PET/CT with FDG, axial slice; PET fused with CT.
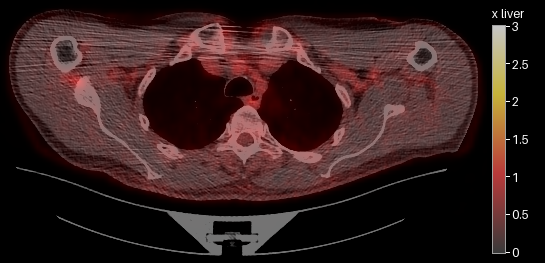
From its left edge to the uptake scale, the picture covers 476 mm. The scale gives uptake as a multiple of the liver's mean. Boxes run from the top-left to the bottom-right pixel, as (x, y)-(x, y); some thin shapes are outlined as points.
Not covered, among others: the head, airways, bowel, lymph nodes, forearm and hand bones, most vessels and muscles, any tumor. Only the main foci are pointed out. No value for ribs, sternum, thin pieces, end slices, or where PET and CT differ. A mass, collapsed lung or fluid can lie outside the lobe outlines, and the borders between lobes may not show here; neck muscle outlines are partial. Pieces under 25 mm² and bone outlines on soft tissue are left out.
Thoracic level.
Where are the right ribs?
At (170, 46)-(190, 64) and (139, 69)-(155, 94) and (140, 114)-(149, 130) and (222, 125)-(229, 136) and (157, 143)-(183, 158).
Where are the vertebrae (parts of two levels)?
At (237, 106)-(258, 116) and outline (234, 117) (261, 123) (259, 138) (275, 146) (279, 156) (273, 158) (267, 151) (257, 150) (244, 162) (230, 148) (217, 150) (219, 143) (226, 143) (231, 138).
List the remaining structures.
Left upper lobe: (258, 62)-(340, 150); mean uptake 0.2 times the liver's
Left humerus: (407, 41)-(436, 70); mean uptake 0.1 times the liver's
Right upper lobe: (145, 62)-(242, 147); mean uptake 0.2 times the liver's
Left scapula: outline (387, 104) (402, 105) (403, 110) (386, 120) (381, 134) (370, 146) (356, 155) (338, 161) (328, 176) (322, 175) (333, 162) (358, 152) (375, 139) (382, 127) (384, 108)
Left clavicle: (263, 27)-(296, 53); mean uptake 0.4 times the liver's
Left ribs: (297, 49)-(320, 71) and (336, 85)-(350, 107) and outline (265, 126) (267, 128) (267, 130) (269, 134) (280, 145) (281, 145) (287, 150) (288, 149) (290, 149) (292, 151) (295, 151) (296, 152) (312, 152) (313, 154) (320, 154) (320, 158) (317, 159) (316, 161) (314, 161) (313, 162) (305, 162) (304, 161) (300, 161) (299, 159) (297, 159) (295, 156) (290, 153) (286, 149) (283, 149) (281, 151) (274, 143) (272, 143) (263, 135) (263, 129) and (333, 128)-(343, 145)
Right clavicle: (187, 24)-(228, 54); mean uptake 0.4 times the liver's
Right deep back muscles: (207, 152)-(239, 174); mean uptake 0.5 times the liver's
Right scapula: outline (85, 77) (89, 78) (99, 98) (100, 117) (103, 125) (124, 142) (153, 172) (158, 174) (158, 177) (149, 178) (145, 166) (137, 157) (102, 130) (95, 112) (78, 102) (74, 89) (77, 83); mean uptake 0.3 times the liver's
Left deep back muscles: (248, 152)-(278, 176); mean uptake 0.4 times the liver's
Right humerus: (50, 35)-(82, 73); mean uptake 0.1 times the liver's
Sternum: (228, 40)-(234, 45)